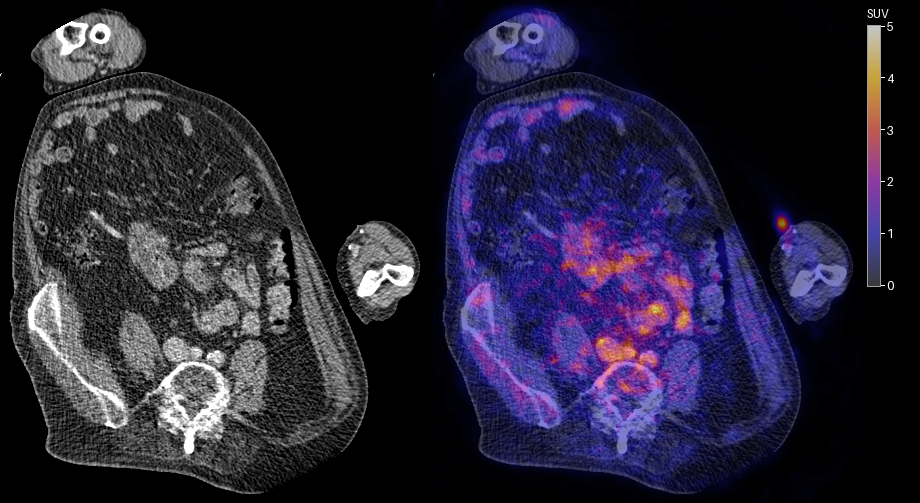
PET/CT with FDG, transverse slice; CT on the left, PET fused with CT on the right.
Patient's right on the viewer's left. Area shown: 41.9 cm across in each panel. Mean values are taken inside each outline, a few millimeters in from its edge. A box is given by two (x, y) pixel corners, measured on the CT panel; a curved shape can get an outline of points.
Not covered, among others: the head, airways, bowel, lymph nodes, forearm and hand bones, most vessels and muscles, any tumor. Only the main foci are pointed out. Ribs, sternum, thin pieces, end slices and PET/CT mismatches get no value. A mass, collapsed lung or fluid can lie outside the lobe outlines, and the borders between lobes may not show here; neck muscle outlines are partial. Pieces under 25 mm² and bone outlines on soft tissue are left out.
The slice passes through the pelvis.
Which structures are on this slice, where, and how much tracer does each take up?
Left iliac artery at (208, 350)-(225, 364). Right iliac artery: (191, 347)-(201, 357). The right iliac vein is at (163, 338)-(182, 357). Left deep back muscles (199, 433)-(256, 472): SUVmean 0.6. The right deep back muscles are at (119, 422)-(181, 458), SUVmean 0.7. The right gluteus medius is at outline (35, 342) (45, 347) (99, 402) (104, 413) (101, 423) (92, 423) (69, 400) (38, 357), SUVmean 1.3. The left psoas is at (231, 342)-(265, 409), SUVmean 1.2. Right iliacus outline (68, 299) (81, 313) (82, 341) (97, 358) (110, 365) (116, 376) (116, 386) (103, 386) (91, 380) (69, 352) (62, 318) (63, 302): SUVmean 0.9. Right psoas, (122, 316)-(158, 372), SUVmean 1.3. Right hip bone outline (49, 282) (56, 282) (62, 337) (67, 342) (68, 353) (88, 381) (118, 394) (127, 410) (124, 426) (106, 424) (105, 410) (97, 396) (80, 383) (29, 327) (29, 307) (38, 291): SUVmean 1.3. Left humerus, (357, 264)-(413, 296), SUVmean 0.7. Vertebrae (parts of two levels) (145, 362)-(241, 438) and (166, 418)-(187, 432) and (194, 418)-(215, 435): SUVmean 1.5.